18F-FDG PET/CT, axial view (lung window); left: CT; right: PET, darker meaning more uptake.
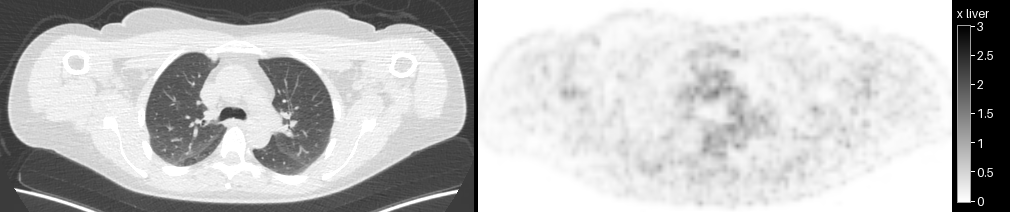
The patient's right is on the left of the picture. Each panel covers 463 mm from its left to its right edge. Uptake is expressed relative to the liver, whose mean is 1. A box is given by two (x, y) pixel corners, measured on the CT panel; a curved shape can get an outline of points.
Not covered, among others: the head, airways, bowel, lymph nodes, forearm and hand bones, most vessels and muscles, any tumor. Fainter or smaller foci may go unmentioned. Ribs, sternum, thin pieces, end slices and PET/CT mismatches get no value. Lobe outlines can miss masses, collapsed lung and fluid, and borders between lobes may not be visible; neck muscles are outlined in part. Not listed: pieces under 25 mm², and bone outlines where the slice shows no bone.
Chest.
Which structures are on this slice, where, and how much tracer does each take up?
Left lower lobe (253, 143)-(308, 174): mean uptake 0.3 times the liver's. The right lower lobe is at outline (220, 135) (222, 136) (218, 144) (206, 158) (193, 164) (177, 165) (183, 160) (189, 159) (191, 155) (198, 154) (218, 139). Left upper lobe, (259, 57)-(333, 165), mean uptake 0.2 times the liver's. Right upper lobe, (145, 53)-(224, 165), mean uptake 0.2 times the liver's. The aorta is at (217, 66)-(250, 98) and (246, 120)-(270, 147), mean uptake 0.8 times the liver's. Pulmonary artery (250, 90)-(275, 126): mean uptake 0.8 times the liver's. Left deep back muscles (233, 172)-(261, 190): mean uptake 0.4 times the liver's. Right deep back muscles, (198, 171)-(224, 186), mean uptake 0.5 times the liver's. The left humerus is at (389, 52)-(416, 77), mean uptake 0.3 times the liver's. Right humerus (63, 50)-(88, 74): mean uptake 0.2 times the liver's. Left scapula at outline (366, 119) (375, 120) (373, 128) (360, 137) (349, 160) (333, 175) (324, 179) (322, 177) (324, 174) (333, 171) (348, 158). The right scapula is at outline (105, 117) (114, 118) (125, 156) (133, 165) (143, 170) (146, 175) (141, 175) (127, 162) (121, 152) (117, 135) (104, 125). Sternum: (215, 40)-(260, 53). The vertebra is at outline (233, 127) (243, 135) (243, 159) (257, 167) (260, 172) (257, 177) (249, 170) (238, 171) (229, 177) (220, 168) (212, 166) (216, 163) (237, 166) (241, 162) (237, 151) (221, 154) (224, 135), mean uptake 0.9 times the liver's. Right ribs at (155, 50)-(181, 77) and (139, 110)-(144, 125) and (142, 143)-(151, 159) and (164, 166)-(188, 175). The left ribs are at (293, 54)-(320, 73) and (333, 101)-(340, 119) and (326, 140)-(334, 157) and (274, 175)-(304, 183).